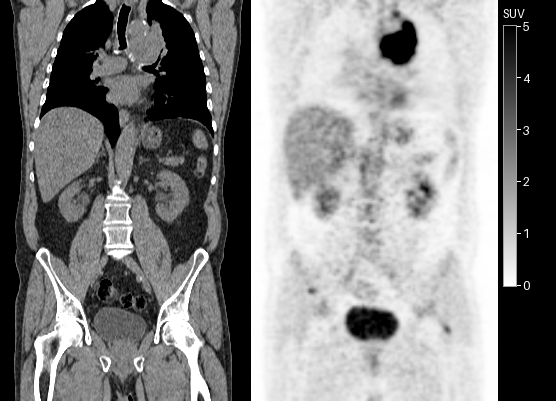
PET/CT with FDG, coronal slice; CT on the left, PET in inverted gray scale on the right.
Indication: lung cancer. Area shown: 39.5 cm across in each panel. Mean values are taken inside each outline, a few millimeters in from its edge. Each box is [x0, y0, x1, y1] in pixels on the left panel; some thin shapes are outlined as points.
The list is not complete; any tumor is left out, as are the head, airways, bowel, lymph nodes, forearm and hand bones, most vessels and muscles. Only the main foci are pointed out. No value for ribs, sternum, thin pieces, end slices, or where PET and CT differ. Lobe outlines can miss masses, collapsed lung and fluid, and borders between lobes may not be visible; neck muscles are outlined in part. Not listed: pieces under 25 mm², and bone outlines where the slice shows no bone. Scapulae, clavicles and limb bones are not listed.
The plane lies in the middle of the trunk.
Structures:
Left adrenal gland: [139, 156, 145, 164]
Right adrenal gland: [93, 146, 105, 162]
Left kidney: [157, 169, 189, 220]; SUVmean 2.3
Right kidney: [57, 180, 84, 220]; SUVmean 2.2
Liver: [34, 105, 102, 201]; SUVmean 2.0
Left lower lobe: [146, 77, 211, 130]; SUVmean 0.6
Right lower lobe: outline 100,86 107,88 105,95 102,96 105,97 105,102 115,107 115,110 118,111 118,138 115,139 112,147 103,122 79,106 74,104 55,104 40,113 47,92 74,92 75,90 94,92; SUVmean 0.5
Right middle lobe: [47, 66, 99, 91]; SUVmean 0.5
Left upper lobe: [146, 0, 204, 85]; SUVmean 0.5
Right upper lobe: [52, 0, 112, 70]; SUVmean 0.5
Pancreas: [164, 157, 184, 166]; SUVmean 1.6
Spleen: [192, 129, 206, 149]; SUVmean 1.2
Stomach: [144, 127, 160, 147]; SUVmean 2.2
Left atrium: [108, 75, 137, 102]; SUVmean 1.8
Aorta: [116, 116, 135, 173] and [134, 22, 153, 44]; SUVmean 1.7
Left iliac or femoral vein: outline 124,255 130,255 145,275 151,287 149,293 143,288 140,277 124,263 122,259; SUVmean 1.2
Right iliac or femoral vein: outline 103,253 107,255 107,261 100,268 100,273 97,275 95,282 91,284 97,264
Pulmonary artery: [97, 54, 125, 74] and [139, 54, 149, 61]; SUVmean 1.2
Left gluteus medius: [200, 264, 219, 327]; SUVmean 0.8
Right gluteus medius: [21, 262, 44, 336]; SUVmean 0.7
Left gluteus minimus: [190, 279, 204, 331]; SUVmean 1.0
Right gluteus minimus: [37, 275, 54, 329]; SUVmean 1.0
Left iliopsoas: [131, 193, 191, 297]; SUVmean 0.8
Right iliopsoas: [50, 199, 102, 295]; SUVmean 0.8
Left hip bone: outline 199,247 207,253 207,259 198,270 190,287 186,304 187,319 185,321 171,321 163,329 161,327 158,332 158,340 154,342 161,305 171,297 173,292 185,280 193,265 194,253 and [134, 356, 143, 372]; SUVmean 1.2
Right hip bone: outline 40,247 47,249 53,271 79,302 86,320 86,329 90,339 89,344 85,340 84,332 82,331 81,333 75,325 67,321 62,323 57,321 56,290 40,260 36,258 36,253 and [100, 356, 109, 370]; SUVmean 1.2
Vertebrae (parts of four levels): [108, 186, 128, 200] and [103, 204, 131, 222] and [103, 227, 132, 246] and [109, 249, 129, 258]; SUVmean 1.7
Right ribs: [83, 0, 94, 6] and [66, 15, 72, 20] and [57, 34, 61, 40] and [52, 49, 55, 57] and [47, 64, 51, 72] and [42, 79, 48, 87] and [40, 96, 44, 106] and [34, 118, 38, 128] and [29, 142, 32, 151] and [30, 172, 33, 181]
Left ribs: [162, 0, 174, 6] and [183, 15, 191, 21] and [195, 34, 198, 42] and [199, 52, 203, 59] and [204, 67, 208, 74] and [206, 82, 211, 93] and [207, 99, 211, 110] and [212, 122, 215, 130] and [213, 146, 217, 155] and [212, 176, 215, 183]
Increased uptake in or close to the left kidney lies at [170, 186, 176, 192]; peak SUV 4.9 in this picture.
An area of increased uptake lies in the chest, left of the midline, next to the left upper lobe and the aorta, covering [127, 19, 166, 65]; peak above SUV 5, the top of the scale. A focus of increased uptake lies in the chest, left of the midline, next to the left upper lobe, at [141, 11, 148, 18]; peak SUV 4.0 in this picture.
There is also increased uptake at [96, 309, 145, 338] (peak above SUV 5, the top of the scale).